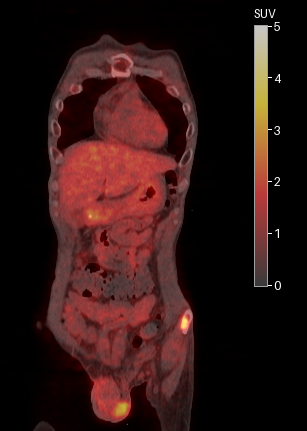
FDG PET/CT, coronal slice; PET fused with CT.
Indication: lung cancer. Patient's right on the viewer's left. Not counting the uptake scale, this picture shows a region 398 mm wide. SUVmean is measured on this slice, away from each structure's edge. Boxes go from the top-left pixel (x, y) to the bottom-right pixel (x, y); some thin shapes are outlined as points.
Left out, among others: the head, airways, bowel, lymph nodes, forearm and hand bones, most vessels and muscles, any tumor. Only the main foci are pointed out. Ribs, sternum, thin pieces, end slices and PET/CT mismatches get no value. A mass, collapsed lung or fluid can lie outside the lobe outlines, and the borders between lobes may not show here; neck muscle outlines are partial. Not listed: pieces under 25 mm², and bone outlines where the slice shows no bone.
The plane lies in the front part of the trunk.
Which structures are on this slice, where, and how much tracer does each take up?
Structures:
Gallbladder: (72, 206) to (82, 224)
Liver: (59, 142) to (174, 216); SUVmean 1.7
Left lower lobe: (176, 154) to (181, 160)
Right lower lobe: (58, 142) to (63, 147)
Right middle lobe: (58, 90) to (98, 145); SUVmean 0.4
Left upper lobe: (135, 77) to (186, 155); SUVmean 0.4
Right upper lobe: (82, 79) to (115, 93)
Stomach: (88, 174) to (165, 222); SUVmean 1.7
Myocardium: (137, 111) to (169, 147)
Left ventricle: (145, 118) to (164, 143); SUVmean 1.4
Right ventricle: (103, 90) to (145, 147); SUVmean 1.1
Left external iliac or femoral artery: (151, 360) to (155, 372)
Left iliopsoas: (161, 322) to (179, 370); SUVmean 0.9
Left ilium: (181, 309) to (191, 333); SUVmean 2.5
Sternum: (111, 52) to (132, 76)
Right ribs: (55, 101) to (61, 110) and (50, 122) to (59, 134) and (49, 148) to (51, 156)
Left ribs: (171, 88) to (178, 95) and (182, 105) to (189, 111) and (186, 126) to (193, 136) and (186, 150) to (192, 160)